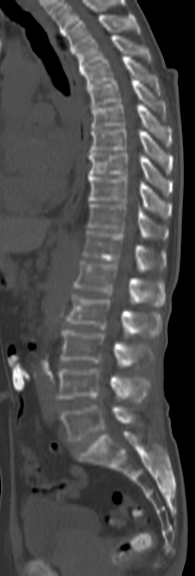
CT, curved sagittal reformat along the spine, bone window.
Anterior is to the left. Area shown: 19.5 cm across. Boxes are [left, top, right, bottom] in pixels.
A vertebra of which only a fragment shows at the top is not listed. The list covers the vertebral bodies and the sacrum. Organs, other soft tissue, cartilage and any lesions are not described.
Vertebral levels from the top down:
T1: [44, 0, 58, 11] (only partly shown)
T2: [56, 7, 75, 27]
T3: [67, 24, 89, 46]
T4: [75, 42, 101, 66]
T5: [85, 62, 113, 86]
T6: [91, 84, 119, 105]
T7: [93, 106, 124, 126]
T8: [95, 129, 127, 149]
T9: [92, 154, 127, 173]
T10: [92, 179, 127, 200]
T11: [90, 204, 125, 229]
T12: [86, 231, 122, 260]
L1: [76, 264, 116, 290]
L2: [69, 297, 108, 324]
L3: [63, 330, 102, 359]
L4: [60, 369, 98, 398]
L5: [62, 407, 102, 440]
Sacrum and coccyx: [76, 432, 175, 551]